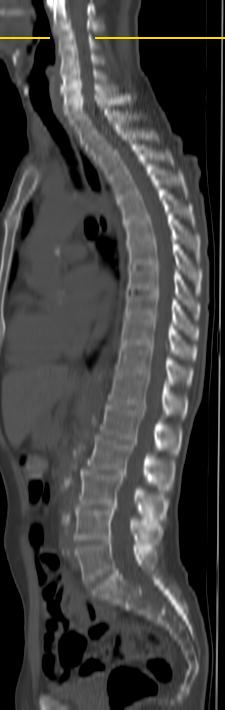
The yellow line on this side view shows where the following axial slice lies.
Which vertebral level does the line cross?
The line crosses the C3 vertebral body.
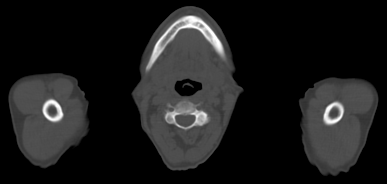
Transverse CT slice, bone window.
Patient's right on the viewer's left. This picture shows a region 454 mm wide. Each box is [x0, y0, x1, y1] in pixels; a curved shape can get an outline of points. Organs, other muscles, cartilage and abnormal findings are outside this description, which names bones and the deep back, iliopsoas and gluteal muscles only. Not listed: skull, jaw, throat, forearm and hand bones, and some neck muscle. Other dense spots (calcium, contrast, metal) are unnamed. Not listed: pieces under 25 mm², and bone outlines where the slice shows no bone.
Labeled structures:
- C3 vertebra: [164, 100, 208, 129]
- Left humerus: [323, 101, 343, 125]
- Right humerus: [42, 99, 63, 123]